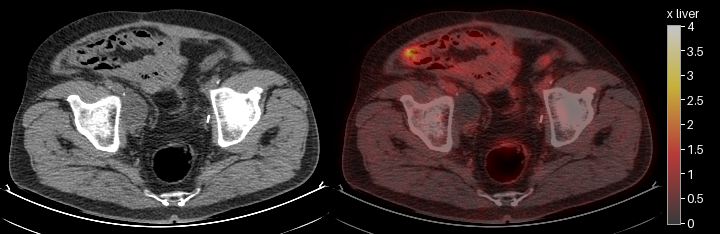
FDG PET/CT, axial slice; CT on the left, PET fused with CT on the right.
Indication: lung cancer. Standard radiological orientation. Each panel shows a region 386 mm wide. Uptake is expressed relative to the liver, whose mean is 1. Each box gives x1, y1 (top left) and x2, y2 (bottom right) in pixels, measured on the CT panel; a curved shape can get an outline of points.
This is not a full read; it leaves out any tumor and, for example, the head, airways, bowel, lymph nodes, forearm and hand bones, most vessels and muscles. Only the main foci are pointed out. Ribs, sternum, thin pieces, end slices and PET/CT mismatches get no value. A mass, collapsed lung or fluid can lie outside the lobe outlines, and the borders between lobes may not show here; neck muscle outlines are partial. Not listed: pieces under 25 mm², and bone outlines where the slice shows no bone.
Pelvis.
[{"structure": "left external iliac or femoral artery", "location": "x1=212 y1=75 x2=219 y2=83"}, {"structure": "right external iliac or femoral artery", "location": "x1=105 y1=81 x2=112 y2=88"}, {"structure": "left external iliac or femoral vein", "location": "x1=205 y1=80 x2=216 y2=92"}, {"structure": "right external iliac or femoral vein", "location": "x1=112 y1=83 x2=122 y2=93"}, {"structure": "left gluteus maximus", "location": "x1=200 y1=155 x2=298 y2=203", "uptake": "mean uptake 0.3 times the liver's"}, {"structure": "right gluteus maximus", "location": "x1=36 y1=163 x2=147 y2=207", "uptake": "mean uptake 0.3 times the liver's"}, {"structure": "left gluteus medius", "location": "x1=246 y1=106 x2=304 y2=157", "uptake": "mean uptake 0.4 times the liver's"}, {"structure": "right gluteus medius", "location": "x1=24 y1=120 x2=72 y2=166", "uptake": "mean uptake 0.4 times the liver's"}, {"structure": "left gluteus minimus", "location": "outline 273,96 280,102 275,121 254,142 247,145 248,136 265,113", "uptake": "mean uptake 0.4 times the liver's"}, {"structure": "right gluteus minimus", "location": "outline 53,109 58,110 70,126 90,142 92,150 75,145 56,130 51,119", "uptake": "mean uptake 0.5 times the liver's"}, {"structure": "left iliopsoas", "location": "x1=225 y1=70 x2=273 y2=90", "uptake": "mean uptake 0.4 times the liver's"}, {"structure": "right iliopsoas", "location": "x1=56 y1=81 x2=106 y2=102", "uptake": "mean uptake 0.5 times the liver's"}, {"structure": "left ilium and acetabulum", "location": "x1=211 y1=87 x2=261 y2=146", "uptake": "mean uptake 0.3 times the liver's"}, {"structure": "right ilium and acetabulum", "location": "x1=68 y1=95 x2=120 y2=151", "uptake": "mean uptake 0.5 times the liver's"}, {"structure": "sacrum", "location": "x1=145 y1=190 x2=198 y2=205"}]
Further areas of uptake in the abdomen or pelvis: x1=73 y1=49 x2=81 y2=55; peak uptake 2.5 times the liver's mean.